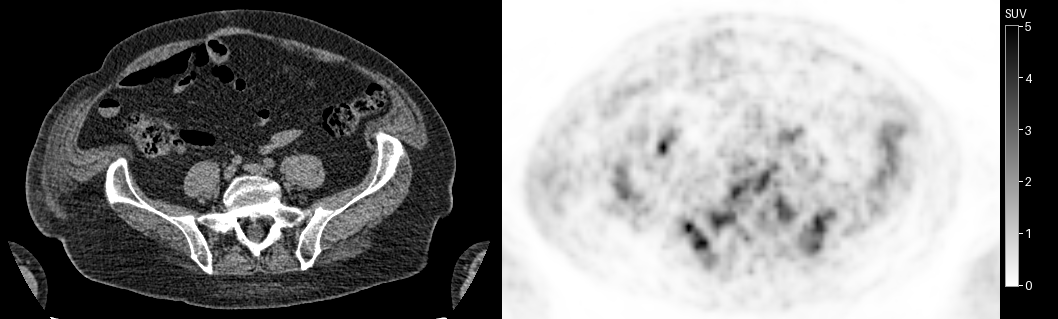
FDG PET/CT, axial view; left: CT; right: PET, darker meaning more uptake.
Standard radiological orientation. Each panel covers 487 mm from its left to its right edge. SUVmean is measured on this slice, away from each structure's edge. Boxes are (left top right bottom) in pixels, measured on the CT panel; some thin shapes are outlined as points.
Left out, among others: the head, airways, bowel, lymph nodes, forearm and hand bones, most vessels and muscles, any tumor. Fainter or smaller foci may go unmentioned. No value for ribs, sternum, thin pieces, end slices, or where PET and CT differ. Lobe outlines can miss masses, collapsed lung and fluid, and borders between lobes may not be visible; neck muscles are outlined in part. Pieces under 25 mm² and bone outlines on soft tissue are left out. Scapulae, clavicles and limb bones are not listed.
The slice passes through the pelvis.
| Structure | Location | Uptake |
|---|---|---|
| left iliac artery | (264 158 275 168) | - |
| right iliac artery | (231 155 241 164) | - |
| left iliac vein | (244 162 269 175) | - |
| right iliac vein | (224 165 235 180) | - |
| left paraspinal muscles | (265 242 293 272) | mean SUV 0.9 |
| right paraspinal muscles | (216 241 252 274) | mean SUV 0.9 |
| left gluteus maximus | (325 236 370 261) | mean SUV 0.3 |
| right gluteus maximus | (174 261 190 269) | - |
| left gluteus medius | outline 402,161 409,170 409,183 397,208 378,223 328,245 325,241 328,225 354,205 380,193 390,183 | mean SUV 1.0 |
| right gluteus medius | outline 120,204 149,213 175,227 186,239 186,251 179,251 131,226 117,214 116,205 | mean SUV 0.8 |
| left psoas muscle | (281 155 323 188) | mean SUV 1.1 |
| left iliacus muscle | outline 373,153 377,155 377,166 366,188 335,206 316,203 324,196 357,182 367,171 | mean SUV 0.9 |
| right psoas muscle | (185 162 218 197) | mean SUV 0.9 |
| right iliacus muscle | (151 201 187 214) | - |
| left pelvic bone | outline 380,131 396,138 402,146 396,170 376,191 361,197 327,221 320,232 319,254 311,266 301,269 297,257 298,243 315,211 336,211 362,194 374,180 378,168 375,134 | mean SUV 2.4 |
| right pelvic bone | outline 119,157 127,161 130,185 145,203 172,217 193,218 210,252 211,272 206,272 192,259 188,240 178,226 132,203 109,202 106,172 | mean SUV 2.6 |
| sacrum | outline 271,197 279,198 283,206 310,211 310,214 297,225 281,226 279,239 263,248 257,256 237,239 233,228 223,233 197,220 203,215 224,214 231,207 | mean SUV 2.5 |
| vertebra | (223 177 277 205) | mean SUV 3.0 |